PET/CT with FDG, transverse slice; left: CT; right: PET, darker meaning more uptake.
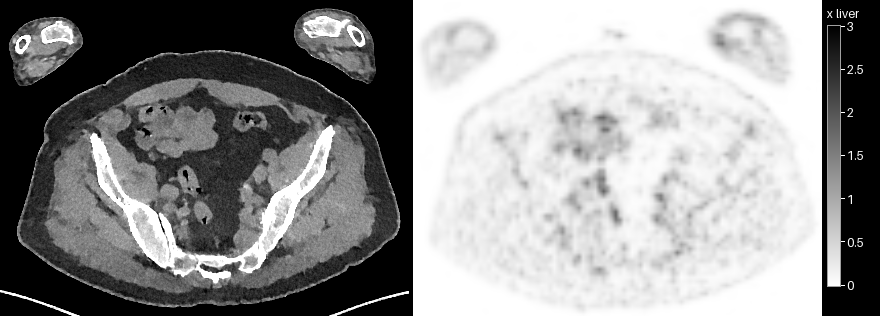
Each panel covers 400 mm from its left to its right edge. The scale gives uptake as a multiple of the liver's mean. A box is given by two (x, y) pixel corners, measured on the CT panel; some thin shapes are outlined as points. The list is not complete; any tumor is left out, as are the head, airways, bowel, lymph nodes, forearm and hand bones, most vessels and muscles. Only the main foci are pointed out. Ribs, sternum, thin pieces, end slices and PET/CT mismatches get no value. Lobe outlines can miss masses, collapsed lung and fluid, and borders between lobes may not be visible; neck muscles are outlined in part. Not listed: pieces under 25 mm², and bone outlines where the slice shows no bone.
The slice passes through the pelvis.
Left iliac artery at (263, 149)-(274, 160). Right iliac artery: (160, 184)-(171, 197). Left iliac vein: (253, 163)-(266, 183). Right iliac vein: (166, 188)-(177, 199). Right deep back muscles: (189, 275)-(205, 282). Left gluteus maximus outline (363, 211) (369, 212) (371, 224) (353, 244) (279, 279) (265, 284) (258, 282) (257, 274) (261, 269): mean uptake 0.3 times the liver's. The right gluteus maximus is at outline (50, 217) (88, 232) (138, 265) (166, 272) (176, 280) (176, 287) (164, 290) (138, 284) (87, 264) (56, 244) (49, 231), mean uptake 0.2 times the liver's. The left gluteus medius is at (294, 148)-(363, 239), mean uptake 0.3 times the liver's. Right gluteus medius, outline (67, 152) (74, 152) (80, 182) (89, 196) (131, 235) (129, 247) (115, 244) (94, 228) (73, 224) (56, 213) (53, 207) (56, 166), mean uptake 0.2 times the liver's. Left gluteus minimus outline (335, 137) (348, 141) (349, 150) (333, 180) (303, 202) (304, 195) (326, 170) (330, 143): mean uptake 0.2 times the liver's. Right gluteus minimus outline (81, 144) (88, 146) (95, 177) (122, 211) (122, 217) (113, 214) (84, 180) (76, 159) (76, 149): mean uptake 0.2 times the liver's. Left iliopsoas (266, 124)-(322, 188): mean uptake 0.2 times the liver's. Right iliopsoas (104, 137)-(156, 200): mean uptake 0.2 times the liver's. Left ilium, outline (328, 127) (332, 128) (332, 135) (323, 176) (299, 200) (292, 221) (264, 255) (261, 242) (271, 199) (307, 164) (317, 140), mean uptake 0.4 times the liver's. The right ilium is at outline (92, 136) (103, 143) (118, 181) (158, 217) (167, 243) (167, 258) (163, 264) (158, 264) (142, 250) (124, 211) (102, 190), mean uptake 0.5 times the liver's. Sacrum outline (162, 219) (169, 225) (170, 241) (182, 254) (230, 260) (224, 266) (230, 275) (217, 282) (202, 278) (204, 269) (211, 274) (222, 270) (203, 265) (181, 278) (175, 275) (168, 265) (170, 248) and (239, 246)-(261, 273): mean uptake 0.5 times the liver's.